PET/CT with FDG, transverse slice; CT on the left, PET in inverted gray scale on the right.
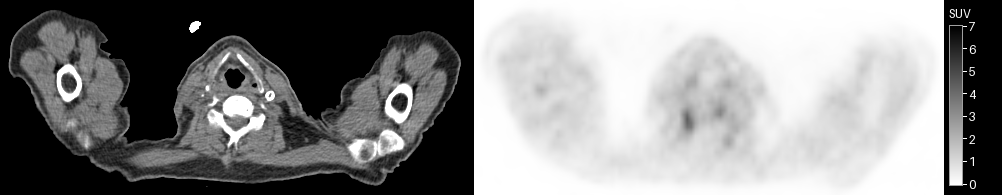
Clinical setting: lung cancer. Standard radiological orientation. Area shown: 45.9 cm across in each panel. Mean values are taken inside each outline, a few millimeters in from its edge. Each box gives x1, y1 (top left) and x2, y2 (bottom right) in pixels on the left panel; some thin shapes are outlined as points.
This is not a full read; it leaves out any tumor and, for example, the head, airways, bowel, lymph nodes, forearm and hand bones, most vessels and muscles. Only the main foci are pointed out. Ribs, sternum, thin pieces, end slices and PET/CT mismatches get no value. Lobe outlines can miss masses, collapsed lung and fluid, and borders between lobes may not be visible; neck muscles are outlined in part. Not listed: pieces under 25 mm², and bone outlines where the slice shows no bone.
Middle of the neck.
| Structure | Location | Uptake |
|---|---|---|
| left deep back muscles (part) | x1=241 y1=135 x2=265 y2=156 | SUVmean 1.8 |
| right deep back muscles (part) | x1=202 y1=135 x2=220 y2=151 | - |
| left clavicle | x1=348 y1=141 x2=376 y2=156 | - |
| left humerus | x1=385 y1=84 x2=411 y2=124 | SUVmean 0.6 |
| right humerus | x1=57 y1=64 x2=81 y2=102 | SUVmean 1.5 |
| left scapula | x1=376 y1=130 x2=403 y2=154 | - |
| cervical vertebrae (parts of two levels) | x1=224 y1=95 x2=251 y2=113 and x1=209 y1=97 x2=217 y2=105 and x1=224 y1=106 x2=234 y2=114 and x1=241 y1=108 x2=252 y2=116 and outline 210,109 218,112 233,131 248,125 252,117 261,114 265,118 260,128 250,128 238,137 235,145 234,142 229,145 229,132 209,121 207,114 | SUVmean 2.6 |